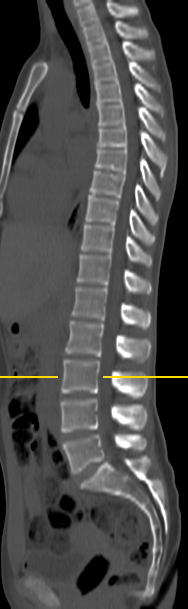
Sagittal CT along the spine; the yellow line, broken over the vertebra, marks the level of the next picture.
The slice is at L3.
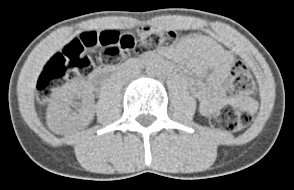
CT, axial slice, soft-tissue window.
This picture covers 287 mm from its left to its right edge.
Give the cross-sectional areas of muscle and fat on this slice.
Visceral fat: 11 cm², mean density -62 HU
Skeletal muscle: 130 cm², mean density 50 HU
Subcutaneous fat: 58 cm²